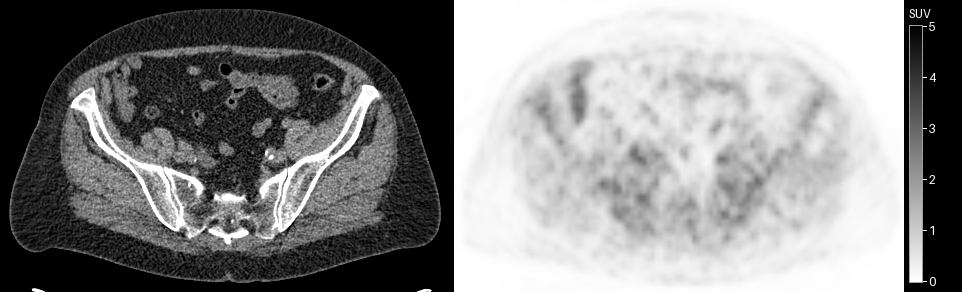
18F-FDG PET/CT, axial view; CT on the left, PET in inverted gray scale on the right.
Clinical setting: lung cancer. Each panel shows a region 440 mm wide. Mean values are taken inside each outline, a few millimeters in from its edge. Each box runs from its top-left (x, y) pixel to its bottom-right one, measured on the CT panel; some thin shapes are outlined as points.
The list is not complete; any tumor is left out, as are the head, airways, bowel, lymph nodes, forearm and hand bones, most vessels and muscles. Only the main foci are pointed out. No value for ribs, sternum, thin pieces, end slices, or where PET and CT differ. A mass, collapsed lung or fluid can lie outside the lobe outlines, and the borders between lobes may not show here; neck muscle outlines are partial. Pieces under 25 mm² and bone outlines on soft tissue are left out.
Pelvis.
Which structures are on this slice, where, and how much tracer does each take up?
[{"structure": "left iliac artery", "location": "(282, 118) to (290, 126)"}, {"structure": "right iliac artery", "location": "(177, 141) to (190, 151)"}, {"structure": "left iliac vein", "location": "(273, 149) to (286, 163)"}, {"structure": "right iliac vein", "location": "(174, 150) to (187, 162)"}, {"structure": "left paraspinal muscles", "location": "(237, 238) to (261, 251)", "uptake": "mean SUV 1.1"}, {"structure": "right paraspinal muscles", "location": "(193, 233) to (223, 249)", "uptake": "mean SUV 0.9"}, {"structure": "left gluteus maximus", "location": "(282, 192) to (378, 248)", "uptake": "mean SUV 0.8"}, {"structure": "right gluteus maximus", "location": "outline (73, 193) (102, 199) (148, 223) (164, 227) (183, 241) (183, 248) (168, 248) (87, 219) (71, 208)", "uptake": "mean SUV 0.8"}, {"structure": "left gluteus medius", "location": "outline (384, 110) (392, 116) (395, 129) (392, 162) (386, 175) (380, 182) (311, 208) (314, 193) (331, 170) (349, 161) (370, 143) (377, 118)", "uptake": "mean SUV 1.1"}, {"structure": "right gluteus medius", "location": "(60, 133) to (147, 211)", "uptake": "mean SUV 0.9"}, {"structure": "left gluteus minimus", "location": "outline (371, 103) (375, 103) (376, 111) (366, 145) (346, 162) (333, 166) (337, 159) (353, 151) (365, 112)", "uptake": "mean SUV 0.6"}, {"structure": "right gluteus minimus", "location": "outline (77, 115) (81, 115) (86, 121) (95, 142) (118, 163) (110, 162) (107, 158) (96, 154) (87, 145) (77, 122)"}, {"structure": "left iliopsoas muscle", "location": "(285, 93) to (358, 157)", "uptake": "mean SUV 1.0"}, {"structure": "right iliopsoas muscle", "location": "(105, 118) to (173, 163)", "uptake": "mean SUV 1.0"}, {"structure": "left iliac bone", "location": "outline (364, 84) (372, 86) (378, 97) (367, 106) (358, 135) (343, 154) (324, 167) (303, 208) (283, 231) (279, 231) (277, 207) (287, 178) (285, 172) (299, 159) (315, 155) (333, 142) (356, 108)", "uptake": "mean SUV 1.8"}, {"structure": "right iliac bone", "location": "outline (87, 89) (95, 92) (102, 122) (110, 138) (123, 152) (143, 163) (169, 170) (166, 177) (178, 210) (178, 229) (171, 229) (157, 217) (137, 176) (94, 140) (87, 116) (71, 106) (73, 99)", "uptake": "mean SUV 1.8"}, {"structure": "sacrum", "location": "(168, 170) to (284, 243)", "uptake": "mean SUV 1.7"}]